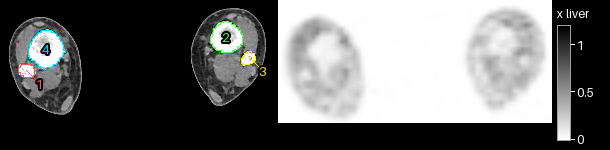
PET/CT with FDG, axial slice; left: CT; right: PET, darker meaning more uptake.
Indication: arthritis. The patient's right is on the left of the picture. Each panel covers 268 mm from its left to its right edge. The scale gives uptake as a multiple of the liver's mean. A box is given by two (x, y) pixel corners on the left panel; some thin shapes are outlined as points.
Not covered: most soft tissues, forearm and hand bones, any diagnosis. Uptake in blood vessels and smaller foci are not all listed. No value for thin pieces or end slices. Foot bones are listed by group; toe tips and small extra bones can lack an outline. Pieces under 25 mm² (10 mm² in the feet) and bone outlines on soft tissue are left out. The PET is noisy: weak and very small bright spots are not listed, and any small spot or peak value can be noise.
The slice passes through the lower legs.
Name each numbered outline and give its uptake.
1: right fibula
2: left tibia, mean uptake 0.1 times the liver's
3: left fibula
4: right tibia, mean uptake 0.1 times the liver's